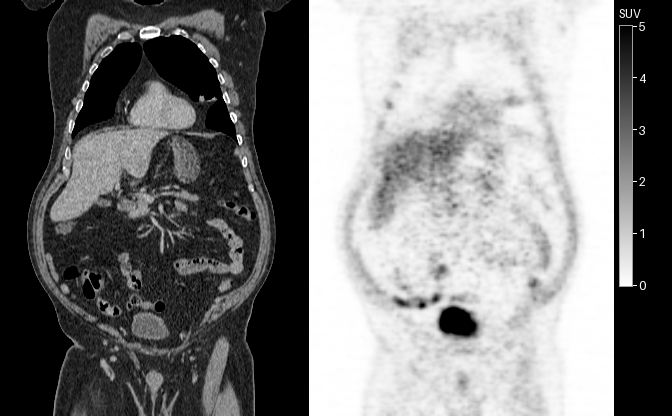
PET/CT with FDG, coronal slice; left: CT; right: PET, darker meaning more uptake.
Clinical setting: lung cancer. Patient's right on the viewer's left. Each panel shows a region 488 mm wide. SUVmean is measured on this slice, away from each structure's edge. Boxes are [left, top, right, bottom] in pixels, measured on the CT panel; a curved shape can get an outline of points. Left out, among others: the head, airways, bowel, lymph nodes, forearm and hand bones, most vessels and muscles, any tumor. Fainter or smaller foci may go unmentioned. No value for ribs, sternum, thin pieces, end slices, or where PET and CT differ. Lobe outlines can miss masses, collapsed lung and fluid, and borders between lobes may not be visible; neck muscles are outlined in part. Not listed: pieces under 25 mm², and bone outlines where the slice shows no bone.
The plane lies in the middle of the trunk.
Urinary bladder, [133, 315, 167, 338], peak over SUV 5, where the scale ends. Gallbladder at [98, 199, 109, 205]. Liver, [49, 127, 167, 220], SUVmean about 2.2. Left lower lobe [206, 101, 236, 140]: SUVmean about 0.2. Right lower lobe at [72, 127, 78, 136]. The right middle lobe is at [74, 86, 122, 128], SUVmean about 0.3. Left upper lobe [145, 36, 222, 100]: SUVmean about 0.3. Right upper lobe [89, 43, 141, 87]: SUVmean about 0.3. The pancreas is at [129, 199, 148, 218] and [175, 189, 198, 201], SUVmean about 1.4. The stomach is at [171, 137, 198, 183], SUVmean about 1.2. Myocardium, [160, 96, 197, 128], SUVmean about 1.4. The left ventricle is at [171, 101, 192, 123], SUVmean about 1.4. The right ventricle is at [130, 81, 172, 128], SUVmean about 1.3. Portal and splenic vein: [128, 193, 153, 201] and [159, 191, 178, 194] and [114, 182, 119, 190]. Sternum: [140, 26, 159, 38]. Right ribs: [101, 47, 112, 57] and [89, 64, 97, 74] and [82, 81, 88, 91] and [76, 101, 81, 111] and [68, 120, 73, 132] and [65, 146, 69, 156]. Left ribs: [176, 30, 187, 36] and [198, 45, 205, 51] and [209, 58, 217, 66] and [218, 75, 223, 83] and [223, 92, 229, 102] and [230, 112, 235, 121] and [236, 135, 241, 143] and [242, 156, 245, 166].
On PET there is increased uptake at [130, 307, 166, 336], in or next to the urinary bladder (peak over SUV 5, where the scale ends).
There is increased uptake outside the named organs at [89, 300, 94, 304] and [110, 304, 114, 306] (brightest of these: peak over SUV 5, where the scale ends).